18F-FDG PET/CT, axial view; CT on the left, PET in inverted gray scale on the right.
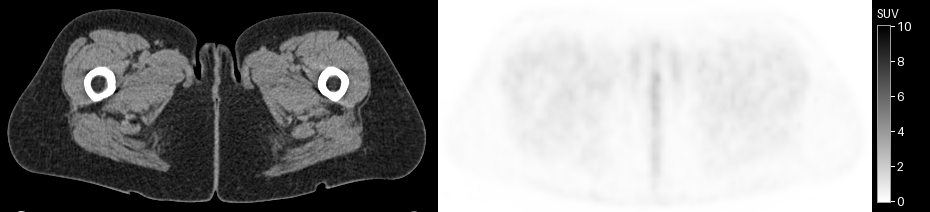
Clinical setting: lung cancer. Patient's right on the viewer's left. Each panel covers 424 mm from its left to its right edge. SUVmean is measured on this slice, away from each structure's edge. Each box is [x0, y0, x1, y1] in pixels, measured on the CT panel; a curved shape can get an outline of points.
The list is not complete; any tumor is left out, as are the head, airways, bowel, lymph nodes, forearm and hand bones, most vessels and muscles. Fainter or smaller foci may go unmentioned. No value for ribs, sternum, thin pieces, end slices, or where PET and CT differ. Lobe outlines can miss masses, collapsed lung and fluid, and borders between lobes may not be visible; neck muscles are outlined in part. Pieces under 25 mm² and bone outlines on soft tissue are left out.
Level of the upper thighs, below the pelvic bones.
| Structure | Location | Uptake |
|---|---|---|
| left gluteus maximus | [290, 116, 358, 165] | SUVmean about 0.6 |
| right gluteus maximus | [73, 116, 161, 165] | SUVmean about 0.6 |
| left femur | [318, 66, 348, 100] | SUVmean about 0.7 |
| right femur | [84, 66, 115, 100] | SUVmean about 0.7 |